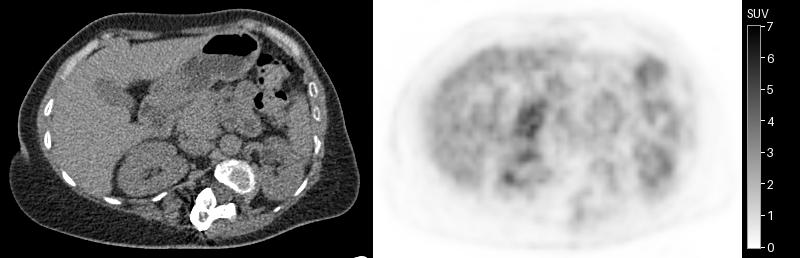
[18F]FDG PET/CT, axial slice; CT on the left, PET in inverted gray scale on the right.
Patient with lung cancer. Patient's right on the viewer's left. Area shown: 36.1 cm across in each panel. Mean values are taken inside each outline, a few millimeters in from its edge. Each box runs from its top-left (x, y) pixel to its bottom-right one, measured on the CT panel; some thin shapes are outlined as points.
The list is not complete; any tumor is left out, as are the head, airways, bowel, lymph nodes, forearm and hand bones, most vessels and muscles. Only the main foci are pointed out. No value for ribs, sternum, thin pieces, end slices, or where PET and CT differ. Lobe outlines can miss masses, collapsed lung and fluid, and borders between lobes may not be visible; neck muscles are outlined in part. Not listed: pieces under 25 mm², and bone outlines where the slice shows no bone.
The slice passes through the abdomen.
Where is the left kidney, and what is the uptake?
At (263, 137) to (303, 199); SUVmean 2.5, similar to the liver.
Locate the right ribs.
At (44, 100) to (52, 114) and (44, 131) to (49, 146) and (63, 171) to (74, 185) and (153, 192) to (165, 200) and (104, 197) to (119, 203).
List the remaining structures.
Spleen: (289, 95) to (311, 157); SUVmean 2.1, similar to the liver
Liver: (52, 35) to (211, 196); SUVmean 2.2
Right kidney: (118, 143) to (188, 196); SUVmean 2.6, above the liver
Right deep back muscles: (140, 198) to (186, 223); SUVmean 0.6
Aorta: (220, 135) to (240, 154); SUVmean 1.6, below the liver
Vertebrae (parts of two levels): (215, 161) to (237, 187) and (243, 164) to (252, 185) and (195, 189) to (231, 223) and (229, 203) to (235, 219); SUVmean 1.5
Pancreas: (178, 91) to (215, 134); SUVmean 1.9, similar to the liver
Inferior vena cava: (180, 132) to (209, 153); SUVmean 1.6, below the liver
Left deep back muscles: (212, 217) to (265, 237); SUVmean 0.6
Stomach: (150, 31) to (260, 102); SUVmean 1.2; in or next to it: peak SUV 4.2 in this picture
Left ribs: (309, 83) to (316, 94) and (313, 107) to (319, 119) and (315, 135) to (319, 151) and (295, 180) to (306, 194)
Gallbladder: (95, 80) to (132, 106); SUVmean 1.5, below the liver
Increased uptake in or close to the right kidney lies at (133, 174) to (139, 181) and (149, 152) to (159, 160); brightest of these: peak SUV 4.6 in this picture.
There is increased uptake at (146, 106) to (166, 137) (peak SUV 5.3 in this picture).